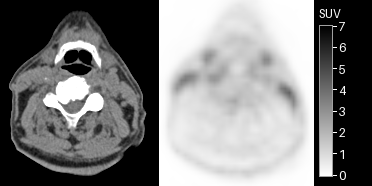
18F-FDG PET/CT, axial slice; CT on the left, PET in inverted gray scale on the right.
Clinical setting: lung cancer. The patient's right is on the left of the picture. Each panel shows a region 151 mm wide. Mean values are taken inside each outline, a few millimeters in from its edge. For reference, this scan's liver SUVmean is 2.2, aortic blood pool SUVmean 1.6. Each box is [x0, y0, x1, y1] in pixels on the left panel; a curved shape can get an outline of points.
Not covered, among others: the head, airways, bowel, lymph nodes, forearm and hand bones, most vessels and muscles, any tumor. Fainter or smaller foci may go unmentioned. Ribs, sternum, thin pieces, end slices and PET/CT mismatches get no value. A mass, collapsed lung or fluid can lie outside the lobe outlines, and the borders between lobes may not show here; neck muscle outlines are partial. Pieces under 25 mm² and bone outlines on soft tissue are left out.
Level of the middle cervical spine.
Outlined structures:
- Cervical vertebrae (parts of two levels): [65, 77, 82, 99] and [45, 83, 65, 103] and [80, 84, 87, 97] and [86, 94, 102, 105] and outline 46,98 56,100 68,114 77,114 88,104 100,106 100,108 81,114 77,118 76,125 71,128 57,108 46,105
A focus of increased uptake lies in the middle of the neck, far left of the midline, at [120, 85, 135, 104]; SUV up to 4.2 here. A focus of increased uptake lies in the middle of the neck, far right of the midline, at [20, 74, 35, 85]; SUV up to 3.6 here. There is a focus of increased uptake in the middle of the neck, left of the midline, in front of the spine (SUV up to 3.2 here), at [104, 57, 110, 62].